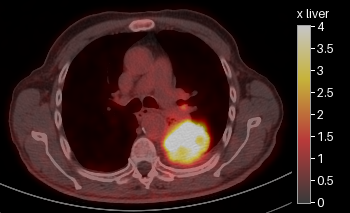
18F-FDG PET/CT, axial slice; fused image.
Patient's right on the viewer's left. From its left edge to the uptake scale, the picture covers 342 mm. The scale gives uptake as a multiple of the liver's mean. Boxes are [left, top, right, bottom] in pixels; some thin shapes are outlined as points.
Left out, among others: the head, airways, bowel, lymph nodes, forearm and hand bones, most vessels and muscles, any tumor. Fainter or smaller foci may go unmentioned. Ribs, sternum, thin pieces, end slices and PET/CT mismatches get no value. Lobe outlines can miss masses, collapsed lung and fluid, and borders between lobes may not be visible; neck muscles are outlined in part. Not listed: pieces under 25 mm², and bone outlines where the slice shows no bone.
Thoracic level.
Right lower lobe, [73, 115, 137, 171], mean uptake 0.3 times the liver's. Left upper lobe [158, 31, 228, 149]: mean uptake 0.2 times the liver's. The right upper lobe is at [62, 32, 143, 146], mean uptake 0.2 times the liver's. Aorta [124, 47, 151, 73] and [142, 111, 163, 136]: mean uptake 0.8 times the liver's. Pulmonary artery [138, 60, 183, 115]: mean uptake 0.7 times the liver's. The left deep back muscles are at [152, 180, 175, 190]. Right deep back muscles: [118, 180, 141, 191]. Left scapula: outline 251,118 259,118 260,121 249,130 247,139 237,154 220,169 217,176 214,175 216,170 228,161 244,142 247,136 247,123. The right scapula is at outline 32,132 41,132 46,135 49,154 77,182 80,188 76,188 74,182 54,164 46,152 45,144 41,140 35,139 32,136. Sternum at [129, 19, 154, 31]. The vertebrae (parts of two levels) are at [132, 138, 155, 164] and [148, 168, 171, 180] and [133, 169, 140, 177] and [139, 177, 152, 186] and [117, 178, 128, 183]. Right ribs at [59, 65, 68, 82] and [56, 92, 60, 105] and [55, 113, 60, 128] and [61, 139, 70, 159] and outline 129,159 133,166 131,172 111,181 89,178 80,172 83,169 92,173 116,173 128,165. Left ribs at [221, 59, 230, 77] and [230, 88, 235, 102] and [229, 108, 234, 121] and [222, 129, 230, 145] and outline 217,152 219,158 213,167 189,176 180,177 171,171 160,171 157,168 158,161 168,168 177,170 196,168 206,163.
An area of increased uptake lies in the chest, left of the midline, next to the left upper lobe and a left rib, covering [161, 117, 211, 165]; peak above 4 times the liver's mean, the top of the scale.